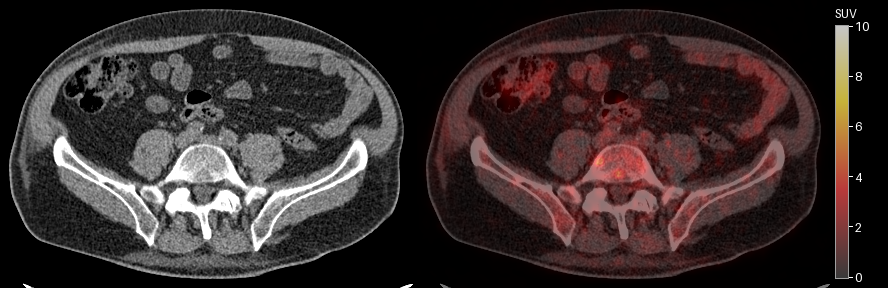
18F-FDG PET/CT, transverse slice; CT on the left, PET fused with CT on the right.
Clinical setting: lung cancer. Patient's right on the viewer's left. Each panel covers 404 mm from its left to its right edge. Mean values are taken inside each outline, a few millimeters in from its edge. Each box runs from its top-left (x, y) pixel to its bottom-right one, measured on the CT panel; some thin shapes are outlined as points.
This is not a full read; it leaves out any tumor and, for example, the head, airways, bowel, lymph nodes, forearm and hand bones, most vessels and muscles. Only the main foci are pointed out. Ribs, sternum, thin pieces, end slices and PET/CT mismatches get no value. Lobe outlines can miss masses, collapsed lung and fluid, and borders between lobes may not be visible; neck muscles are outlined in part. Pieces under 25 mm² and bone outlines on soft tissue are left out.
Pelvis.
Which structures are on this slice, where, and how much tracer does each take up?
| Structure | Location | Uptake |
|---|---|---|
| left common iliac artery | (220, 129) to (236, 145) | - |
| right iliac artery | (186, 121) to (202, 134) | - |
| left iliac vein | (196, 135) to (225, 148) | - |
| right common iliac vein | (174, 132) to (190, 148) | - |
| left deep back muscles | (214, 217) to (247, 253) | SUVmean 1.1 |
| right deep back muscles | (159, 214) to (199, 253) | SUVmean 0.9 |
| left gluteus medius | outline (356, 175) (359, 186) (352, 199) (293, 227) (277, 227) (280, 217) (296, 204) (329, 191) | SUVmean 0.7 |
| right gluteus medius | outline (59, 169) (72, 172) (115, 197) (132, 215) (132, 222) (120, 222) (77, 196) (63, 185) (57, 176) | SUVmean 0.7 |
| left psoas | (239, 135) to (281, 177) | SUVmean 1.0 |
| left iliacus | outline (340, 154) (342, 157) (338, 165) (324, 176) (306, 182) (283, 185) (283, 181) (299, 180) (315, 171) (317, 167) (330, 163) | - |
| right psoas | (133, 131) to (172, 174) | SUVmean 1.0 |
| right iliacus | (103, 169) to (121, 179) | - |
| left ilium | outline (356, 138) (366, 146) (366, 165) (346, 180) (288, 205) (276, 218) (269, 236) (258, 250) (254, 250) (251, 224) (271, 195) (290, 187) (306, 186) (335, 171) | SUVmean 1.4 |
| right ilium | outline (59, 135) (64, 135) (73, 153) (94, 171) (119, 183) (133, 184) (135, 193) (158, 221) (152, 245) (137, 231) (136, 218) (119, 197) (56, 162) (54, 143) | SUVmean 1.6 |
| sacrum | (140, 186) to (164, 203) and (245, 186) to (265, 203) and (228, 194) to (239, 202) | SUVmean 1.7 |
| vertebra | (165, 144) to (245, 188) and outline (220, 192) (229, 201) (232, 211) (213, 207) (207, 211) (209, 237) (203, 237) (202, 223) (196, 211) (173, 210) (174, 203) (182, 197) (196, 211) (197, 208) (204, 208) (212, 204) | SUVmean 2.6 |